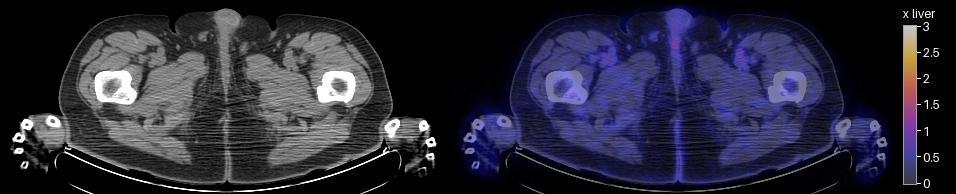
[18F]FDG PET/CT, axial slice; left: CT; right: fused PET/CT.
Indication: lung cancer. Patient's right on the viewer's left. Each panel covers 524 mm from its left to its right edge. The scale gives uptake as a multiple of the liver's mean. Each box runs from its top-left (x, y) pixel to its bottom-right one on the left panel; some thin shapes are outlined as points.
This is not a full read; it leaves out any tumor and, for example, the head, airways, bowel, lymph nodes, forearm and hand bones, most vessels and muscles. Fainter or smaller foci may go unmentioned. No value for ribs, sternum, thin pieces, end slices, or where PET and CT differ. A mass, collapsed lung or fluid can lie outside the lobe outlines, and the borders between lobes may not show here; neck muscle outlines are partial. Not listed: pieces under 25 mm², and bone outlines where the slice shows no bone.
Level of the upper thighs, below the pelvic bones.
[{"structure": "left gluteus maximus", "location": "(271, 114) to (348, 164)", "uptake": "mean uptake 0.3 times the liver's"}, {"structure": "right gluteus maximus", "location": "(102, 118) to (187, 161)", "uptake": "mean uptake 0.3 times the liver's"}, {"structure": "left femur", "location": "(317, 71) to (355, 102)", "uptake": "mean uptake 0.5 times the liver's"}, {"structure": "right femur", "location": "(94, 70) to (135, 103)", "uptake": "mean uptake 0.5 times the liver's"}]